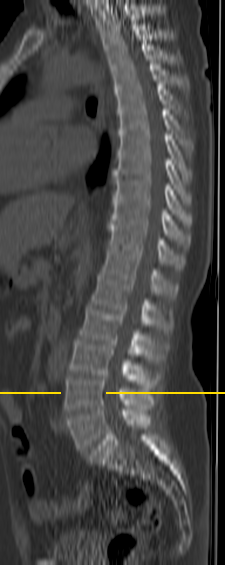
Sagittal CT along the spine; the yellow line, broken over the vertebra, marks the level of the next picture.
The line runs through the body of L4.
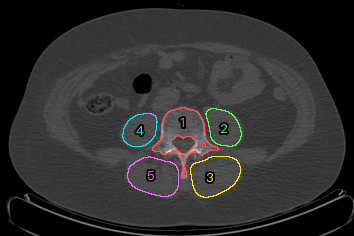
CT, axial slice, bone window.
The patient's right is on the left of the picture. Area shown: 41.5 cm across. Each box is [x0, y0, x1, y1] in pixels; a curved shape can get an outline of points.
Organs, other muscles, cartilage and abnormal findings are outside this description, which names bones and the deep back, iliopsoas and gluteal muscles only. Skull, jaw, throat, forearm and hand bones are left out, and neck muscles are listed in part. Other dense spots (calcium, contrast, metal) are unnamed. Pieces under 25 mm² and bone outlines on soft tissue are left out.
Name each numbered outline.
1: L4 vertebra
2: left psoas
3: left deep back muscles
4: right psoas
5: right deep back muscles